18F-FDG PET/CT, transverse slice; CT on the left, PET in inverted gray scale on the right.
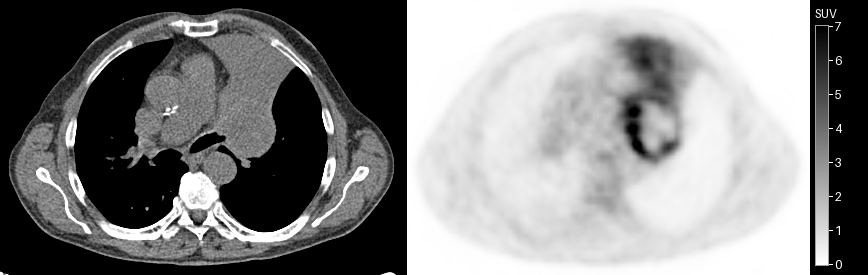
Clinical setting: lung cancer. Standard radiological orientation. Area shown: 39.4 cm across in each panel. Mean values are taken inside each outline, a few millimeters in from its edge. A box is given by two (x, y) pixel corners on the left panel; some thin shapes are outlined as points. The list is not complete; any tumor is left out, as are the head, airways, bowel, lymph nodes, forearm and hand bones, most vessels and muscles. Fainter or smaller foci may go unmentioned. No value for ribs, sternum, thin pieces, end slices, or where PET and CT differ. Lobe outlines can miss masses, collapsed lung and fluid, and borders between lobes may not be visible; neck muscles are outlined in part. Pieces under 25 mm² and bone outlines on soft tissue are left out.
The slice passes through the chest.
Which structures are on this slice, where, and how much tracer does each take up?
The left lower lobe is at (220, 155)-(310, 230), SUVmean 0.4. Right lower lobe (90, 162)-(187, 227): SUVmean 0.8. The left upper lobe is at (269, 68)-(326, 198), SUVmean 0.4. Right upper lobe, (74, 40)-(172, 196), SUVmean 0.6. Aorta, (145, 74)-(181, 109) and (203, 151)-(236, 184), SUVmean 1.8. Pulmonary artery, (160, 56)-(213, 144), SUVmean 1.8. Left deep back muscles (205, 231)-(239, 252): SUVmean 0.8. The right deep back muscles are at (159, 231)-(195, 252), SUVmean 1.0. Left scapula: outline (360, 166) (366, 167) (368, 170) (365, 177) (352, 182) (337, 207) (316, 225) (313, 225) (312, 223) (316, 219) (339, 202) (345, 185). The right scapula is at outline (39, 168) (48, 172) (51, 180) (66, 197) (70, 214) (85, 224) (89, 232) (68, 216) (62, 194) (56, 187) (42, 181) (37, 176) (36, 172). The sternum is at (184, 20)-(217, 36). Vertebrae (parts of two levels) at (180, 173)-(216, 209) and (179, 213)-(192, 223) and (203, 213)-(232, 237) and (187, 225)-(207, 238) and (163, 227)-(176, 237). Right ribs: (86, 48)-(122, 84) and (66, 122)-(75, 147) and (70, 173)-(85, 206) and outline (175, 199) (180, 212) (158, 237) (116, 237) (103, 229) (105, 224) (130, 230) (153, 225) (172, 210). Left ribs at (271, 40)-(312, 75) and (322, 110)-(332, 133) and (322, 159)-(333, 192) and outline (218, 204) (236, 223) (261, 233) (281, 230) (300, 218) (306, 220) (283, 240) (242, 240) (216, 216).
Increased uptake in the chest, left of the midline covers (209, 35)-(277, 163) (peak above SUV 7, the top of the scale).